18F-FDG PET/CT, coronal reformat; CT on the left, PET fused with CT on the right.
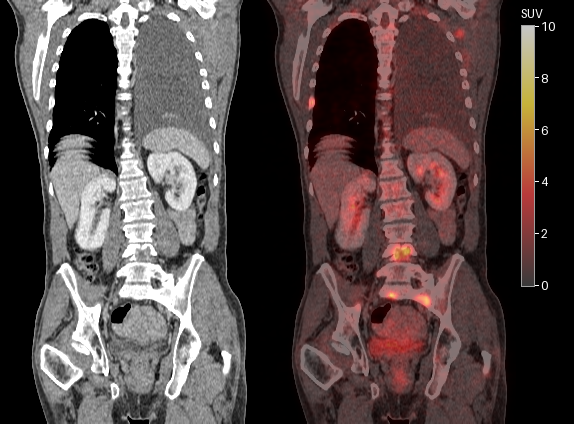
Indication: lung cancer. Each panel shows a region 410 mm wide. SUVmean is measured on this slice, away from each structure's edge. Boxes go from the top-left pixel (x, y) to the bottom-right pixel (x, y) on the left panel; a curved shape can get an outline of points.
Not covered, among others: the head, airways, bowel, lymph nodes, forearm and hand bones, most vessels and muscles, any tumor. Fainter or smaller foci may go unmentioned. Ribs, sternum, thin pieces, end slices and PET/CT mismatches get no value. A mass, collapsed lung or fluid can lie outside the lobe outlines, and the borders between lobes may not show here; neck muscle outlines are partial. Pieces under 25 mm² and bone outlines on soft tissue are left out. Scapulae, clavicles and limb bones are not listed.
The plane lies in the back part of the trunk.
[{"structure": "left kidney", "location": "(147, 152) to (195, 209)", "uptake": "SUVmean 2.1, above the liver"}, {"structure": "right kidney", "location": "(76, 174) to (115, 249)", "uptake": "SUVmean 1.9, above the liver"}, {"structure": "liver", "location": "(51, 158) to (99, 226)", "uptake": "SUVmean 1.3"}, {"structure": "right lower lobe", "location": "(48, 62) to (117, 172)", "uptake": "SUVmean 0.4, well below the liver"}, {"structure": "right upper lobe", "location": "(55, 19) to (115, 93)", "uptake": "SUVmean 0.4, well below the liver"}, {"structure": "spleen", "location": "(143, 128) to (209, 168)", "uptake": "SUVmean 1.5, above the liver"}, {"structure": "left deep back muscles", "location": "(131, 0) to (138, 3)"}, {"structure": "right deep back muscles", "location": "(102, 0) to (117, 8)"}, {"structure": "left gluteus maximus", "location": "(215, 396) to (226, 419) and (227, 345) to (232, 348)", "uptake": "SUVmean 0.4"}, {"structure": "left gluteus medius", "location": "(193, 263) to (232, 344)", "uptake": "SUVmean 0.6"}, {"structure": "right gluteus medius", "location": "(40, 276) to (66, 344)", "uptake": "SUVmean 0.6"}, {"structure": "left gluteus minimus", "location": "(196, 323) to (207, 337)"}, {"structure": "right gluteus minimus", "location": "outline (71, 302) (73, 302) (78, 315) (75, 329) (67, 339) (57, 340) (50, 344) (48, 341) (56, 338) (57, 334) (67, 324)", "uptake": "SUVmean 0.7"}, {"structure": "left psoas", "location": "(149, 188) to (176, 250)", "uptake": "SUVmean 0.6"}, {"structure": "left iliacus", "location": "(177, 265) to (185, 273)"}, {"structure": "right psoas", "location": "(102, 193) to (120, 267)", "uptake": "SUVmean 0.5"}, {"structure": "right iliopsoas", "location": "(78, 278) to (101, 305)", "uptake": "SUVmean 1.0"}, {"structure": "left hip bone", "location": "outline (196, 253) (203, 255) (204, 260) (192, 285) (189, 296) (189, 310) (190, 322) (199, 336) (201, 346) (187, 370) (177, 395) (170, 399) (165, 395) (164, 388) (172, 378) (172, 370) (174, 369) (172, 358) (174, 357) (174, 347) (176, 346) (180, 325) (179, 317) (171, 310) (172, 296) (177, 283) (185, 279)", "uptake": "SUVmean 1.0"}, {"structure": "right hip bone", "location": "outline (62, 263) (66, 263) (70, 268) (76, 292) (84, 305) (88, 308) (98, 306) (97, 329) (107, 360) (106, 374) (101, 370) (95, 372) (91, 369) (91, 366) (97, 360) (94, 359) (93, 355) (89, 354) (84, 346) (71, 337) (77, 324) (78, 311) (60, 274) (55, 273) and (111, 383) to (118, 397)", "uptake": "SUVmean 0.9"}, {"structure": "sacrum", "location": "(120, 276) to (173, 309)", "uptake": "SUVmean 1.4 outside the foci"}, {"structure": "vertebrae (parts of 14 levels)", "location": "(119, 0) to (128, 3) and (112, 0) to (148, 14) and (109, 13) to (136, 29) and (115, 32) to (133, 44) and (118, 45) to (131, 57) and (118, 58) to (129, 70) and (118, 71) to (128, 76) and (122, 152) to (129, 157) and (120, 159) to (142, 175) and (119, 176) to (149, 198) and (120, 199) to (154, 220) and (123, 223) to (154, 241) and (122, 244) to (156, 260) and (118, 263) to (169, 280)", "uptake": "SUVmean 1.8 outside the focus"}, {"structure": "right ribs", "location": "(78, 13) to (105, 20) and (62, 28) to (70, 37) and (110, 28) to (114, 35) and (57, 45) to (62, 53) and (53, 64) to (58, 70) and (49, 79) to (54, 87) and (49, 98) to (54, 108) and (46, 120) to (51, 130) and (44, 146) to (47, 157) and (49, 182) to (52, 194)"}, {"structure": "left ribs", "location": "(168, 13) to (179, 20) and (139, 15) to (147, 22) and (135, 28) to (137, 35) and (186, 32) to (193, 40) and (196, 53) to (201, 61) and (200, 69) to (206, 76) and (202, 81) to (207, 89) and (205, 98) to (211, 108) and (210, 118) to (214, 128) and (213, 143) to (217, 151) and (213, 174) to (216, 183)"}]
On PET there is increased uptake at (175, 199) to (178, 202), in or next to the left kidney (peak SUV 4.2 in this picture). On PET there is increased uptake at (90, 204) to (94, 207), in or next to the right kidney (peak SUV 4.5 in this picture).
There is a focus of increased uptake in the spine (peak SUV 6.3 in this picture), at (132, 246) to (150, 260). A focus of increased uptake lies at the edge of the sacrum, at (128, 293) to (135, 297); peak SUV 6.3 in this picture. There is a focus of increased uptake in the sacrum (peak SUV 5.9 in this picture), at (157, 296) to (168, 305). Focal uptake in a right rib, at (50, 99) to (52, 104): peak SUV 4.6 in this picture. Focal uptake in the chest, left of the midline, at (195, 30) to (202, 37): peak SUV 3.8 in this picture.